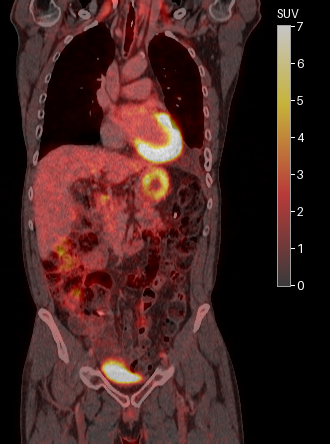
[18F]FDG PET/CT, coronal reformat; fused image.
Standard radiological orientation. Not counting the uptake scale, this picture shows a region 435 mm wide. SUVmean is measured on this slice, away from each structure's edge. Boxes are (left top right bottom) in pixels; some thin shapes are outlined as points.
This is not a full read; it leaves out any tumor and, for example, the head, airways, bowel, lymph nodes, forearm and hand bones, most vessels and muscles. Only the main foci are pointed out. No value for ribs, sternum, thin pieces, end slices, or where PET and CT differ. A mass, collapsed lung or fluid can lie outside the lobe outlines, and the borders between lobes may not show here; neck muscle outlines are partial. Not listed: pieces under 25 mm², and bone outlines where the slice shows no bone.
The plane lies in the middle of the trunk.
[{"structure": "urinary bladder", "location": "(101 363 147 387)", "uptake": "peak above SUV 7, the top of the scale"}, {"structure": "gallbladder", "location": "(75 184 80 186)"}, {"structure": "liver", "location": "(34 144 149 258)", "uptake": "SUVmean 1.9"}, {"structure": "right lower lobe", "location": "(38 131 98 158)", "uptake": "SUVmean 0.2, well below the liver"}, {"structure": "right middle lobe", "location": "(43 96 100 134)", "uptake": "SUVmean 0.3, well below the liver"}, {"structure": "left upper lobe", "location": "(148 34 203 147)", "uptake": "SUVmean 0.5, well below the liver"}, {"structure": "right upper lobe", "location": "(45 24 113 104)", "uptake": "SUVmean 0.3, well below the liver"}, {"structure": "pancreas", "location": "(100 204 123 246) and (134 202 164 228)", "uptake": "SUVmean 1.9, similar to the liver"}, {"structure": "stomach", "location": "(134 167 168 207)", "uptake": "SUVmean 3.5, above the liver"}, {"structure": "left thyroid lobe", "location": "(138 0 145 20)"}, {"structure": "right thyroid lobe", "location": "(125 4 127 12)"}, {"structure": "myocardium", "location": "outline 159,116 165,116 170,122 170,125 178,133 178,140 172,153 162,158 155,158 138,151 136,142 140,142 142,146 150,150 162,150 167,145 169,133 159,123", "uptake": "above SUV 7, the top of the scale"}, {"structure": "left atrium", "location": "(116 105 154 140)", "uptake": "SUVmean 2.3, above the liver"}, {"structure": "right atrium", "location": "(100 114 124 145)", "uptake": "SUVmean 1.1, below the liver"}, {"structure": "left ventricle", "location": "(138 122 168 149)", "uptake": "SUVmean 2.8, above the liver"}, {"structure": "aorta", "location": "(122 58 146 78)", "uptake": "SUVmean 1.4, below the liver"}, {"structure": "left external iliac or femoral artery", "location": "(161 352 166 359)"}, {"structure": "right external iliac artery", "location": "(87 348 91 355)"}, {"structure": "left external iliac or femoral vein", "location": "(160 358 166 366)"}, {"structure": "right external iliac or femoral vein", "location": "(89 356 95 366)"}, {"structure": "inferior vena cava", "location": "(101 139 109 145)"}, {"structure": "portal and splenic vein", "location": "(117 214 127 224) and (94 170 100 179) and (134 214 142 218)", "uptake": "SUVmean 1.3, below the liver"}, {"structure": "pulmonary artery", "location": "(120 79 149 98)", "uptake": "SUVmean 1.6, below the liver"}, {"structure": "left gluteus medius", "location": "(208 328 217 346)"}, {"structure": "right gluteus medius", "location": "(29 332 41 364)", "uptake": "SUVmean 0.5"}, {"structure": "left gluteus minimus", "location": "(200 318 209 349)"}, {"structure": "right gluteus minimus", "location": "(42 322 53 362)", "uptake": "SUVmean 0.5"}, {"structure": "left iliopsoas", "location": "(169 313 201 394)", "uptake": "SUVmean 0.5"}, {"structure": "right iliopsoas", "location": "(57 324 86 368) and (53 386 74 407)", "uptake": "SUVmean 0.6"}, {"structure": "left pubic bone", "location": "outline 171,365 173,367 171,376 161,385 155,385 141,401 140,406 134,407 131,404 133,393 141,389 157,367 166,369", "uptake": "SUVmean 1.1"}, {"structure": "left ilium", "location": "(193 303 209 332)", "uptake": "SUVmean 1.3"}, {"structure": "right hip bone", "location": "outline 83,365 84,367 86,365 92,369 97,369 114,390 126,395 128,399 127,406 123,407 104,387 98,387 97,389 87,387 79,376 79,369", "uptake": "SUVmean 1.0"}, {"structure": "right ilium", "location": "outline 40,307 48,311 56,329 60,333 68,358 67,362 63,361 57,353 57,343 54,340 53,333 45,320 38,314", "uptake": "SUVmean 1.1"}, {"structure": "left clavicle", "location": "(174 7 184 18)", "uptake": "SUVmean 0.5"}, {"structure": "right clavicle", "location": "(79 9 89 18)"}, {"structure": "left humerus", "location": "(209 0 234 20)", "uptake": "SUVmean 0.3"}, {"structure": "right humerus", "location": "(29 0 60 25)", "uptake": "SUVmean 0.3"}, {"structure": "right ribs", "location": "(84 21 96 31) and (64 36 72 42) and (53 52 58 61) and (45 75 50 81) and (40 94 45 102) and (38 111 44 119) and (36 126 41 138) and (33 150 37 164) and (28 187 31 199) and (28 219 32 228)"}, {"structure": "left ribs", "location": "(165 32 177 40) and (188 49 194 57) and (199 66 203 76) and (202 86 206 96) and (204 107 207 117) and (205 129 210 140) and (204 148 210 160) and (206 174 211 186) and (207 199 211 207) and (204 225 208 233)"}]
There is a focus of increased uptake in the lower neck, right of the midline (peak SUV 3.0 in this picture), at (102 2 111 16). There is a focus of increased uptake in the lower neck, left of the midline (peak SUV 2.9 in this picture), at (160 4 163 8).
Further areas of uptake in the abdomen or pelvis: (58 249 63 254); peak SUV 4.3 in this picture.